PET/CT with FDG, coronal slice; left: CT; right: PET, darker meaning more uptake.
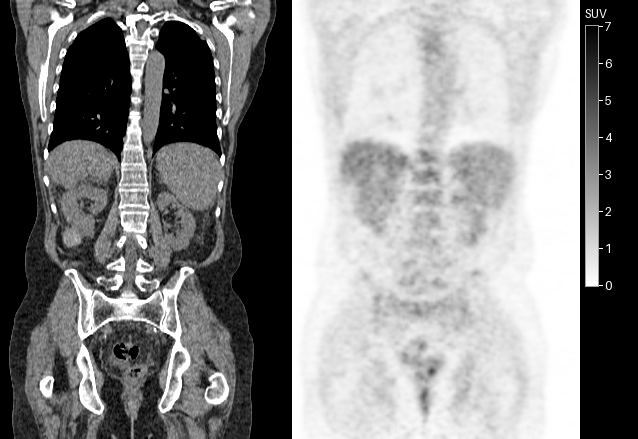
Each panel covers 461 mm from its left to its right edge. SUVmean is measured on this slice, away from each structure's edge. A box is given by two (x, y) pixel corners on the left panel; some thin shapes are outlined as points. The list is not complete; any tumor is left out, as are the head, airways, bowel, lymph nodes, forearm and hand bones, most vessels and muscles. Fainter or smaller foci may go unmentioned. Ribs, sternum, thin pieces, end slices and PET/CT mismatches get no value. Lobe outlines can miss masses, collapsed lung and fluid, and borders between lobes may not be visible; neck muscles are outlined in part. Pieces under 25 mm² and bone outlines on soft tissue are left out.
The plane lies in the back part of the trunk.
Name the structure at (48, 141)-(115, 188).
Liver, SUVmean 2.8.
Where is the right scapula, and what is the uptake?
Outline (52, 11) (56, 11) (59, 17) (66, 17) (70, 13) (71, 20) (59, 27) (51, 39) (44, 88) (45, 119) (43, 121) (38, 98) (38, 81) (41, 64) (45, 61) (48, 52) (48, 28) (51, 23); SUVmean 1.3.
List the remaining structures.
Right deep back muscles: (121, 0)-(136, 10); SUVmean 1.0
Right gluteus maximus: (29, 325)-(45, 380) and (31, 394)-(58, 438); SUVmean 0.8
Left scapula: outline (230, 15) (231, 15) (232, 17) (234, 17) (235, 19) (235, 22) (232, 23) (230, 26) (231, 28) (231, 31) (233, 34) (233, 38) (231, 41) (231, 67) (230, 68) (230, 83) (229, 84) (229, 87) (228, 88) (228, 117) (227, 118) (227, 121) (226, 123) (223, 123) (223, 118) (226, 113) (226, 111) (227, 110) (227, 107) (228, 106) (227, 104) (227, 96) (228, 95) (228, 79) (229, 78) (229, 68) (230, 67) (230, 60) (231, 59) (231, 53) (230, 52) (230, 49) (229, 48) (229, 43) (227, 39) (225, 37) (224, 34) (223, 33) (221, 33) (220, 30) (218, 29) (217, 27) (215, 27) (214, 25) (214, 23) (213, 22) (213, 19) (214, 17) (215, 17) (218, 23) (224, 23) (225, 21) (227, 20) (228, 17) (229, 17) and (234, 0)-(250, 7); SUVmean 1.0
Aorta: (142, 51)-(164, 143); SUVmean 1.7
Right femur: (40, 377)-(52, 397); SUVmean 0.5
Right gluteus medius: (41, 276)-(75, 359); SUVmean 0.9
Right ribs: (88, 11)-(104, 22) and (118, 23)-(125, 29) and (68, 32)-(75, 42) and (125, 36)-(128, 46) and (60, 49)-(65, 57) and (56, 66)-(61, 74) and (53, 84)-(57, 93) and (50, 101)-(55, 112) and (48, 124)-(52, 134) and (43, 148)-(47, 158) and (43, 176)-(47, 185) and (51, 204)-(55, 213)
Left gluteus maximus: (209, 420)-(219, 438) and (225, 345)-(230, 361); SUVmean 0.7
Left kidney: (156, 191)-(195, 250); SUVmean 2.2
Spleen: (156, 143)-(218, 209); SUVmean 2.3
Left gluteus medius: (180, 278)-(228, 370); SUVmean 0.9
Right clavicle: (52, 0)-(74, 7); SUVmean 0.8
Right kidney: (62, 184)-(106, 241); SUVmean 2.2
Left deep back muscles: (148, 0)-(164, 10); SUVmean 1.1
Left ribs: outline (170, 13) (172, 13) (172, 14) (173, 15) (175, 15) (175, 16) (176, 17) (178, 17) (178, 18) (179, 19) (183, 19) (183, 20) (184, 21) (186, 21) (186, 22) (187, 23) (192, 23) (193, 24) (197, 24) (197, 25) (198, 26) (199, 26) (200, 29) (201, 30) (202, 30) (202, 33) (198, 33) (198, 32) (197, 31) (196, 31) (196, 30) (195, 29) (193, 29) (193, 28) (192, 27) (191, 27) (191, 26) (190, 25) (189, 25) (189, 24) (188, 23) (185, 23) (184, 22) (182, 22) (182, 21) (181, 20) (165, 20) (165, 17) (166, 16) (166, 15) (169, 15) (170, 14) and (151, 28)-(157, 35) and (207, 39)-(214, 52) and (150, 41)-(152, 48) and (214, 60)-(218, 68) and (215, 77)-(219, 85) and (217, 94)-(220, 102) and (217, 109)-(220, 119) and (217, 128)-(220, 140) and (220, 154)-(224, 164) and (218, 180)-(222, 190) and (215, 208)-(219, 215)
Right ilium and ischium: outline (67, 268) (73, 268) (82, 286) (91, 291) (91, 297) (89, 298) (91, 300) (89, 304) (91, 325) (89, 327) (92, 333) (84, 337) (81, 342) (87, 351) (89, 363) (92, 366) (95, 391) (103, 405) (101, 414) (95, 414) (87, 408) (79, 397) (81, 375) (76, 365) (76, 355) (81, 344) (77, 331) (79, 300) (72, 281) (64, 273); SUVmean 1.5
Vertebrae (parts of 16 levels): (137, 2)-(147, 12) and (144, 11)-(167, 23) and (126, 15)-(139, 23) and (127, 23)-(150, 44) and (129, 41)-(148, 57) and (130, 56)-(145, 72) and (131, 71)-(141, 85) and (134, 86)-(138, 89) and (128, 116)-(139, 130) and (124, 131)-(141, 147) and (121, 148)-(145, 164) and (120, 167)-(147, 185) and (118, 188)-(148, 207) and (121, 212)-(147, 232) and (135, 235)-(146, 247) and (117, 236)-(125, 247) and (107, 257)-(123, 269) and (137, 259)-(150, 271) and (97, 274)-(120, 290) and (135, 276)-(158, 290) and (121, 291)-(134, 295); SUVmean 2.4
Right lower lobe: (48, 53)-(130, 158); SUVmean 0.5
Left gluteus minimus: (191, 347)-(205, 365)
Right upper lobe: (60, 19)-(125, 78); SUVmean 0.6
Left iliacus: (168, 280)-(173, 286)
Sacrum: (90, 291)-(164, 331); SUVmean 1.9
Left psoas: (149, 204)-(169, 265); SUVmean 1.0
Right adrenal gland: (104, 178)-(108, 183)
Right iliacus: (80, 276)-(84, 282)
Left femur: (204, 371)-(228, 404); SUVmean 0.6
Left lower lobe: (154, 60)-(220, 155); SUVmean 0.5
Left upper lobe: (156, 21)-(214, 87); SUVmean 0.6
Right psoas: (95, 201)-(116, 260); SUVmean 1.0
Left humerus: (247, 9)-(253, 18)
Left clavicle: (211, 0)-(234, 10); SUVmean 0.9
Left hip bone: outline (182, 266) (190, 266) (193, 270) (188, 279) (181, 285) (175, 302) (180, 325) (179, 340) (181, 346) (188, 351) (189, 365) (188, 369) (181, 373) (181, 385) (176, 399) (169, 410) (160, 412) (158, 405) (167, 384) (168, 364) (170, 363) (171, 351) (175, 342) (174, 337) (163, 331) (162, 325) (166, 314) (163, 289) (172, 289) (175, 286) (180, 277); SUVmean 1.6
Further areas of uptake in the abdomen or pelvis: (131, 392)-(133, 399); peak SUV 4.3 in this picture.